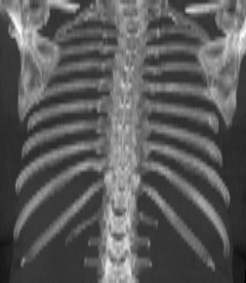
CT, coronal projection of the back half of the rib cage (maximum intensity).
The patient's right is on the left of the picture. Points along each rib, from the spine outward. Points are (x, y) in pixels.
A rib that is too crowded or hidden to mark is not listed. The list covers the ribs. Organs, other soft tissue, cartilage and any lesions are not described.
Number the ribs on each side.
Right 1st rib: (99, 5) (80, 13)
Left 1st rib: (158, 6)
Right 2nd rib: (102, 20) (81, 22) (61, 30)
Left 2nd rib: (159, 15) (181, 14) (202, 30)
Right 3rd rib: (103, 32) (82, 32) (61, 39)
Left 3rd rib: (161, 30)
Right 4th rib: (103, 47) (82, 49)
Left 4th rib: (161, 49) (182, 47)
Right 5th rib: (100, 64) (79, 66) (57, 73)
Left 5th rib: (158, 68) (179, 66) (198, 71)
Right 6th rib: (97, 85) (76, 85) (55, 90)
Left 6th rib: (155, 89) (175, 89) (196, 89)
Right 7th rib: (95, 103) (74, 106) (53, 113)
Left 7th rib: (153, 105) (174, 110) (194, 114)
Right 8th rib: (94, 124) (73, 128) (52, 134)
Left 8th rib: (152, 127) (173, 130) (193, 139)
Right 9th rib: (93, 143) (72, 149) (51, 158)
Left 9th rib: (152, 147) (172, 152) (193, 163)
Right 10th rib: (93, 164) (71, 172) (50, 187)
Left 10th rib: (151, 164) (171, 176) (191, 193)
Right 11th rib: (91, 190) (69, 213) (47, 235)
Left 11th rib: (150, 191) (169, 213) (189, 236)
Right 12th rib: (89, 221) (68, 237)
Left 12th rib: (148, 220)